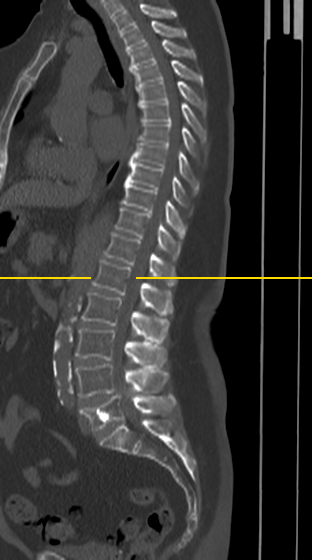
The yellow line on this side view shows where the following axial slice lies.
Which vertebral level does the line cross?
Level: L1.
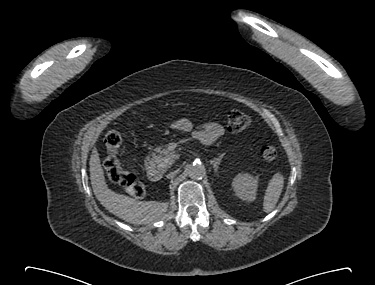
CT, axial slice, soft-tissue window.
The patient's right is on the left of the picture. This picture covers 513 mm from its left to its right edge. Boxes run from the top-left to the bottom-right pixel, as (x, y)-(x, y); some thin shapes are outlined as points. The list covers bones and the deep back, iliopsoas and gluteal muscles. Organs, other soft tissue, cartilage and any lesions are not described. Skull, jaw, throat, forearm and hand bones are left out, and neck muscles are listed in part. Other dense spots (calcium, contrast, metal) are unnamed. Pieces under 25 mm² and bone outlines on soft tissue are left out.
On this slice:
- Part of T12: (183, 217)-(204, 240)
- L1 vertebra: (176, 182)-(208, 226)
- Left 10th rib: (292, 167)-(295, 184)
- Left 11th rib: (263, 211)-(275, 220)
- Left 12th rib: (224, 219)-(235, 223)
- Right 10th rib: (82, 170)-(89, 195)
- Right 11th rib: (117, 222)-(132, 230)
- Right 12th rib: (154, 221)-(162, 226)
- Left deep back muscles: (201, 220)-(249, 246)
- Right deep back muscles: (141, 224)-(187, 251)